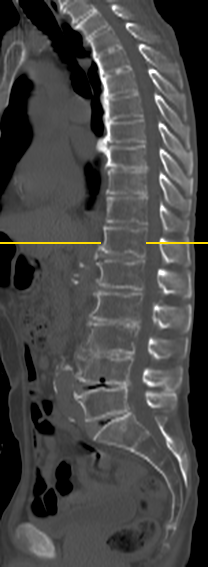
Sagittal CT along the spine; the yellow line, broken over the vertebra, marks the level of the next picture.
The slice is at T12.
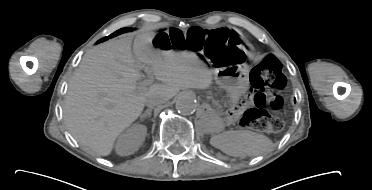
CT, axial slice, soft-tissue window.
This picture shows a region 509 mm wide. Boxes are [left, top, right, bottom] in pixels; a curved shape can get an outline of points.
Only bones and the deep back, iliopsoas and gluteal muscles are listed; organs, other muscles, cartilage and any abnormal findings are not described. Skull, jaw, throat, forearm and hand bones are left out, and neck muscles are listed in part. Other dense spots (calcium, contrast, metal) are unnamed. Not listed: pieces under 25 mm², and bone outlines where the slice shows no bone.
Anatomy:
- T12 vertebra: [159, 115, 194, 177]
- Left 7th rib: [287, 62, 295, 74]
- Left 8th rib: [295, 90, 300, 101]
- Left 9th rib: [295, 111, 300, 123]
- Left 10th rib: [278, 134, 288, 147]
- Left 11th rib: [250, 157, 261, 164]
- Left 12th rib: [197, 149, 226, 166]
- Right 6th rib: [104, 30, 106, 36]
- Right 7th rib: [72, 52, 81, 66]
- Right 8th rib: [61, 83, 66, 94]
- Right 9th rib: [56, 105, 61, 120]
- Right 10th rib: [66, 133, 78, 146]
- Right 11th rib: [97, 158, 112, 166]
- Right 12th rib: [146, 146, 157, 156]
- Left humerus: [333, 82, 350, 99]
- Right humerus: [20, 56, 38, 74]
- Left deep back muscles: [180, 160, 218, 174]
- Right deep back muscles: [133, 158, 171, 174]